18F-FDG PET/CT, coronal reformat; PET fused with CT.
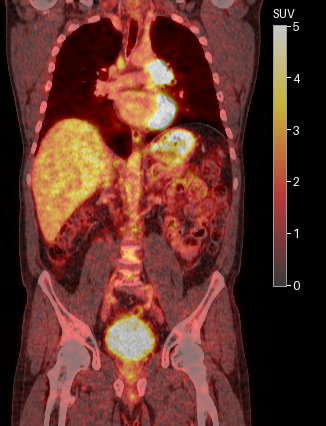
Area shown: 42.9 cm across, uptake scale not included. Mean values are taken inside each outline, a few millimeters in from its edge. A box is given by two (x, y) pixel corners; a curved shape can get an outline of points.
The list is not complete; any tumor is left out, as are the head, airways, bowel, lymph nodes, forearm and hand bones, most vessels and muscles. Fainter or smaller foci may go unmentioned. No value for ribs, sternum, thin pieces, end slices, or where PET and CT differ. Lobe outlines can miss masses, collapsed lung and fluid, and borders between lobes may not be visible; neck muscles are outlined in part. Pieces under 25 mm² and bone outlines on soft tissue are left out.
The plane lies in the middle of the trunk.
[{"structure": "left adrenal gland", "location": "(145, 169)-(158, 189)"}, {"structure": "urinary bladder", "location": "(105, 323)-(154, 357)", "uptake": "peak over SUV 5, where the scale ends"}, {"structure": "liver", "location": "(31, 120)-(108, 241)", "uptake": "SUVmean about 3.0"}, {"structure": "left lower lobe", "location": "outline (206, 103) (217, 103) (217, 108) (218, 109) (218, 112) (219, 113) (219, 121) (221, 122) (221, 125) (222, 126) (222, 128) (224, 129) (224, 132) (225, 134) (224, 132) (220, 132) (218, 128) (216, 128) (215, 127) (212, 127) (211, 125) (208, 125) (207, 123) (198, 123) (197, 121) (192, 121) (191, 123) (179, 123) (178, 125) (176, 125) (175, 127) (168, 127) (167, 128) (164, 128) (163, 130) (161, 130) (160, 132) (157, 132) (156, 134) (154, 135) (154, 136) (152, 136) (151, 138) (150, 138) (149, 140) (147, 141) (147, 142) (147, 133) (150, 133) (151, 131) (157, 131) (158, 129) (163, 129) (165, 128) (166, 126) (167, 126) (168, 124) (169, 124) (170, 122) (172, 121) (173, 118) (175, 117) (175, 114) (176, 113) (191, 113) (192, 111) (195, 111) (196, 109) (198, 109) (199, 107) (202, 107) (203, 105) (205, 105)", "uptake": "SUVmean about 0.6, well below the liver"}, {"structure": "right lower lobe", "location": "outline (108, 101) (114, 113) (113, 123) (109, 127) (118, 129) (120, 126) (126, 126) (130, 131) (130, 153) (126, 157) (122, 157) (116, 149) (107, 144) (103, 133) (95, 125) (78, 117) (65, 117) (53, 123) (42, 133) (37, 145) (40, 129) (48, 109) (59, 105) (75, 105) (84, 109) (99, 109)", "uptake": "SUVmean about 0.9, well below the liver"}, {"structure": "right middle lobe", "location": "(46, 88)-(107, 110)", "uptake": "SUVmean about 0.9, well below the liver"}, {"structure": "left upper lobe", "location": "(150, 17)-(216, 112)", "uptake": "SUVmean about 0.8, well below the liver"}, {"structure": "right upper lobe", "location": "(49, 19)-(120, 93)", "uptake": "SUVmean about 0.6, well below the liver"}, {"structure": "pancreas", "location": "(156, 165)-(185, 177)", "uptake": "SUVmean about 2.2, below the liver"}, {"structure": "spleen", "location": "(219, 152)-(222, 155)"}, {"structure": "stomach", "location": "(149, 128)-(194, 164)", "uptake": "SUVmean about 4.0, above the liver"}, {"structure": "myocardium", "location": "(156, 105)-(170, 125)", "uptake": "peak over SUV 5, where the scale ends"}, {"structure": "left atrium", "location": "(117, 92)-(158, 125)", "uptake": "SUVmean about 2.6, similar to the liver"}, {"structure": "aorta", "location": "(125, 150)-(139, 220) and (131, 49)-(152, 67)", "uptake": "SUVmean about 2.5, below the liver"}, {"structure": "left iliac artery", "location": "(145, 285)-(154, 296)"}, {"structure": "left iliac vein", "location": "(133, 285)-(148, 299) and (153, 304)-(163, 322)", "uptake": "SUVmean about 1.6, below the liver"}, {"structure": "right iliac vein", "location": "(101, 270)-(116, 322)", "uptake": "SUVmean about 1.9, below the liver"}, {"structure": "inferior vena cava", "location": "(100, 150)-(113, 196) and (108, 199)-(114, 215)"}, {"structure": "portal and splenic vein", "location": "(157, 173)-(163, 177)"}, {"structure": "pulmonary artery", "location": "(104, 66)-(163, 89)", "uptake": "SUVmean about 2.2 outside the focus, below the liver"}, {"structure": "left gluteus medius", "location": "(216, 289)-(231, 352)", "uptake": "SUVmean about 0.8"}, {"structure": "right gluteus medius", "location": "(27, 289)-(46, 361)", "uptake": "SUVmean about 0.9"}, {"structure": "left gluteus minimus", "location": "(203, 304)-(218, 357)", "uptake": "SUVmean about 1.0"}, {"structure": "right gluteus minimus", "location": "(44, 297)-(59, 352)", "uptake": "SUVmean about 1.1"}, {"structure": "left iliopsoas", "location": "(147, 235)-(210, 326)", "uptake": "SUVmean about 0.8"}, {"structure": "right iliopsoas", "location": "(51, 238)-(111, 324)", "uptake": "SUVmean about 0.8"}, {"structure": "left ilium and acetabulum", "location": "outline (215, 270) (221, 274) (224, 284) (221, 290) (212, 298) (205, 312) (204, 320) (198, 330) (199, 342) (196, 344) (186, 342) (177, 348) (171, 348) (167, 355) (168, 363) (166, 367) (162, 367) (162, 349) (170, 332) (193, 312) (206, 296)", "uptake": "SUVmean about 1.2"}, {"structure": "left pubic bone", "location": "(136, 377)-(146, 395)", "uptake": "SUVmean about 1.5"}, {"structure": "right ilium and acetabulum", "location": "outline (43, 270) (48, 274) (48, 279) (57, 299) (68, 312) (88, 328) (99, 353) (99, 367) (97, 369) (94, 369) (92, 365) (93, 355) (91, 352) (87, 354) (77, 346) (65, 348) (61, 344) (62, 328) (56, 310) (51, 300) (38, 284) (38, 278)", "uptake": "SUVmean about 1.3"}, {"structure": "right inferior pubic (ischiopubic) ramus", "location": "(114, 379)-(123, 395)"}, {"structure": "left clavicle", "location": "(176, 0)-(183, 3)"}, {"structure": "right clavicle", "location": "(80, 0)-(91, 7)"}, {"structure": "left femur", "location": "(171, 342)-(218, 425)", "uptake": "SUVmean about 0.7"}, {"structure": "right femur", "location": "(43, 343)-(89, 425)", "uptake": "SUVmean about 0.7"}, {"structure": "left humerus", "location": "(211, 0)-(232, 8)", "uptake": "SUVmean about 0.4"}, {"structure": "right humerus", "location": "(29, 0)-(55, 10)", "uptake": "SUVmean about 0.6"}, {"structure": "right scapula", "location": "(42, 11)-(47, 12) and (66, 0)-(70, 1)"}, {"structure": "vertebrae (parts of two levels)", "location": "(120, 246)-(137, 262) and (122, 270)-(126, 273) and (115, 280)-(122, 284)"}, {"structure": "right ribs", "location": "(88, 17)-(99, 22) and (68, 24)-(78, 31) and (57, 36)-(64, 42) and (51, 47)-(58, 55) and (48, 64)-(53, 72) and (45, 81)-(50, 91) and (39, 103)-(45, 113) and (35, 122)-(40, 132) and (31, 143)-(36, 151) and (26, 175)-(29, 183)"}, {"structure": "left ribs", "location": "(172, 15)-(182, 22) and (190, 28)-(198, 33) and (199, 38)-(205, 44) and (205, 53)-(210, 61) and (212, 73)-(218, 83) and (217, 92)-(222, 100) and (220, 111)-(225, 121) and (225, 128)-(231, 138) and (230, 148)-(234, 159) and (234, 178)-(236, 189)"}]
A focus of increased uptake lies at the edge of the pulmonary artery, at (147, 60)-(172, 83); peak over SUV 5, where the scale ends.